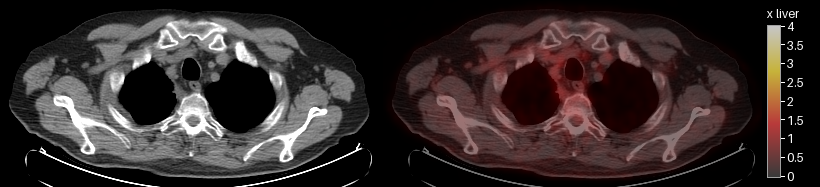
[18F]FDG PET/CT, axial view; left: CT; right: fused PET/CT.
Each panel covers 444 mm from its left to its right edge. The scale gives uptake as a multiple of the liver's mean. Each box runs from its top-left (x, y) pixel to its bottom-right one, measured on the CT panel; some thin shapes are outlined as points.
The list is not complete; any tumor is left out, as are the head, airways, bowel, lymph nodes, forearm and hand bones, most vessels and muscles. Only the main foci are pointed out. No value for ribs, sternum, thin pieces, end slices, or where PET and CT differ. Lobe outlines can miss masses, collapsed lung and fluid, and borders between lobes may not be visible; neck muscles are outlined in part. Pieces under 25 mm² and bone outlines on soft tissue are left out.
Thoracic level.
Left upper lobe (206, 61) to (273, 131): mean uptake 0.2 times the liver's. The right upper lobe is at (121, 64) to (174, 123), mean uptake 0.3 times the liver's. Left deep back muscles, (195, 133) to (220, 155), mean uptake 0.3 times the liver's. Right deep back muscles (158, 131) to (186, 153): mean uptake 0.3 times the liver's. Left clavicle at (209, 33) to (226, 51). Right clavicle (152, 29) to (177, 48): mean uptake 0.3 times the liver's. Left scapula at outline (312, 107) (325, 109) (326, 112) (309, 121) (294, 141) (290, 159) (280, 159) (284, 144) (278, 138) (263, 143) (245, 158) (260, 143) (300, 127). Right scapula, outline (57, 94) (71, 98) (83, 116) (103, 123) (117, 134) (99, 125) (87, 127) (85, 132) (94, 150) (90, 153) (83, 152) (83, 136) (72, 123) (68, 110) (54, 103) (53, 97), mean uptake 0.4 times the liver's. Sternum: (197, 22) to (220, 39) and (167, 21) to (188, 38). Vertebrae (parts of two levels) (180, 94) to (207, 116) and (162, 115) to (188, 133) and outline (202, 116) (205, 121) (215, 129) (219, 138) (214, 139) (203, 130) (196, 131) (193, 129) (199, 124) (201, 120) (200, 117) and (187, 128) to (197, 135): mean uptake 0.7 times the liver's. Right ribs: (133, 55) to (149, 68) and (111, 74) to (123, 90) and (111, 108) to (143, 131) and (162, 117) to (173, 128). Left ribs at (236, 43) to (256, 66) and (270, 73) to (280, 87) and (263, 105) to (281, 130) and (208, 116) to (221, 131).